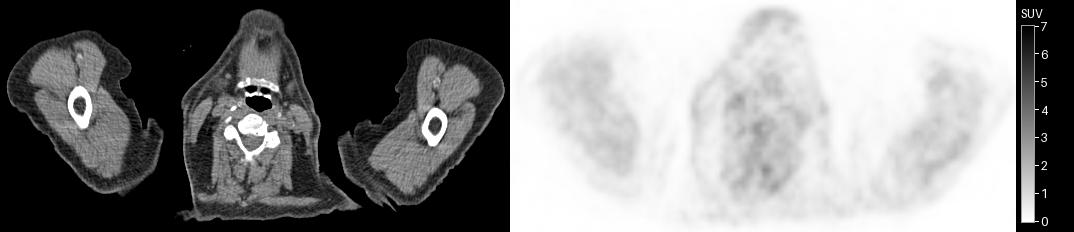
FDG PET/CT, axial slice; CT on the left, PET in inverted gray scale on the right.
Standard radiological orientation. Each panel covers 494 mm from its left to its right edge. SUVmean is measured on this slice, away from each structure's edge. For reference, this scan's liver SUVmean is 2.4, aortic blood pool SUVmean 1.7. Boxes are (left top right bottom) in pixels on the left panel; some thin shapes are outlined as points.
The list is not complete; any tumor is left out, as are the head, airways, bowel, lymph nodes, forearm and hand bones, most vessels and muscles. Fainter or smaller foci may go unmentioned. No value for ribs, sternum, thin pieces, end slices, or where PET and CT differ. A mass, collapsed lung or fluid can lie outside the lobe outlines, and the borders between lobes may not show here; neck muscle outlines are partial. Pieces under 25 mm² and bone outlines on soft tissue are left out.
Level of the middle cervical spine.
| Structure | Location | Uptake |
|---|---|---|
| left humerus | (423 107 446 145) | SUVmean about 1.1 |
| right humerus | (68 85 91 127) | SUVmean about 1.3 |
| cervical vertebrae (parts of two levels) | (243 114 261 126) and (238 122 267 135) and outline 229,125 236,130 242,146 248,151 256,150 265,140 266,134 271,131 276,131 279,143 263,147 252,155 250,160 246,160 245,151 235,137 225,132 and (225 133 231 138) | - |